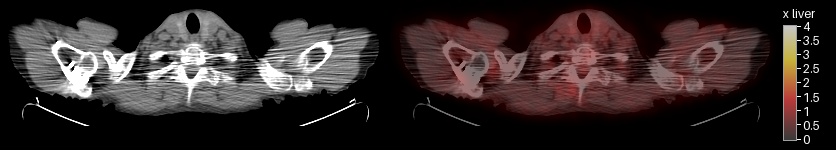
FDG PET/CT, transverse slice; CT on the left, PET fused with CT on the right.
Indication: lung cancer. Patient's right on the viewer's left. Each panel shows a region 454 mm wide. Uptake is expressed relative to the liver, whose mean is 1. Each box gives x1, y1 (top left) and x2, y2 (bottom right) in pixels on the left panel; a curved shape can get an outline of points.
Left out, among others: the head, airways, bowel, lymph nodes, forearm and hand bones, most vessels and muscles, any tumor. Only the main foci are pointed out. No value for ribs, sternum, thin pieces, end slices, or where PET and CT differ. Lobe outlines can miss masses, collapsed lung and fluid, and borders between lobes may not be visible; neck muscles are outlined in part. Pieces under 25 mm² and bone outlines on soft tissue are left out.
Level of the thoracic inlet.
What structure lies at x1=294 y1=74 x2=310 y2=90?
Left scapula.
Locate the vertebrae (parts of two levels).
At x1=181 y1=47 x2=204 y2=64 and outline 179,66 183,67 190,81 200,69 206,69 214,83 208,80 197,81 191,89 188,101 187,84 166,77.
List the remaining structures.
Left humerus: x1=299 y1=40 x2=333 y2=74
Left deep back muscles: x1=194 y1=82 x2=213 y2=101
Right humerus: x1=51 y1=41 x2=97 y2=86
Right clavicle: x1=108 y1=55 x2=132 y2=83
Left ribs: x1=209 y1=53 x2=235 y2=60 and x1=209 y1=67 x2=230 y2=80
Right ribs: x1=150 y1=52 x2=171 y2=59 and x1=149 y1=62 x2=175 y2=77
Right thyroid lobe: x1=178 y1=22 x2=186 y2=39
Right deep back muscles: x1=165 y1=81 x2=185 y2=100
Left clavicle: x1=261 y1=63 x2=291 y2=87
Right scapula: x1=103 y1=51 x2=115 y2=68 and x1=77 y1=87 x2=90 y2=95
Left thyroid lobe: x1=201 y1=20 x2=207 y2=37